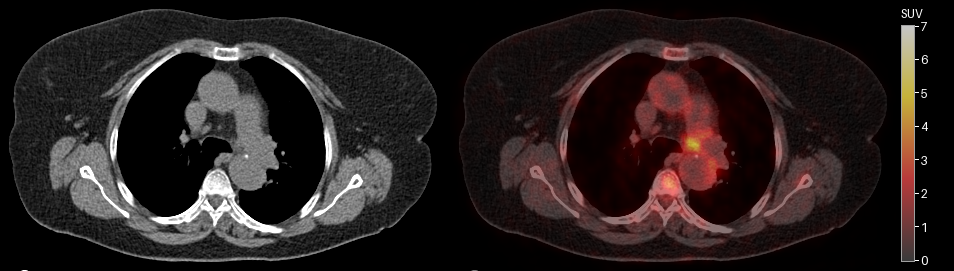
18F-FDG PET/CT, axial view; left: CT; right: fused PET/CT.
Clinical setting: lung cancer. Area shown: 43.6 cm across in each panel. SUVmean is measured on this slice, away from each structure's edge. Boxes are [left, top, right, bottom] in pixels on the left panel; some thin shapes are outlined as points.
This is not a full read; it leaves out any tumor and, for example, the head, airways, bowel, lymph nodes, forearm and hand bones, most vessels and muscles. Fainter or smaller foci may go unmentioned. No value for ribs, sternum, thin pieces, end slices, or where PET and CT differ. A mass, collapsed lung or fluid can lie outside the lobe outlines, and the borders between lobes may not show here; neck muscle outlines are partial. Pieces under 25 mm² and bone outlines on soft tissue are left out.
The slice passes through the chest.
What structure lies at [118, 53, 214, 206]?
Right upper lobe, SUVmean about 0.3.
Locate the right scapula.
Outline 83,166 90,168 106,196 125,211 128,216 124,215 104,197 99,186 94,181 82,176 80,169.
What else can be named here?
Left lower lobe: [239, 170, 317, 223]; SUVmean about 0.3
Vertebrae (parts of two levels): [202, 170, 232, 195] and [187, 201, 212, 220] and [218, 201, 230, 211] and [231, 212, 241, 221] and [210, 213, 221, 223]
Left scapula: [314, 175, 361, 215]
Aorta: [198, 72, 238, 112] and [228, 155, 264, 189]; SUVmean about 1.3
Right lower lobe: outline 213,155 214,155 214,157 213,157 212,160 210,161 210,166 209,168 204,172 203,177 201,178 200,184 198,185 197,194 195,195 194,200 190,202 190,205 188,206 187,208 185,208 183,211 178,212 177,214 171,214 170,215 162,215 161,214 158,214 157,212 151,211 151,210 148,208 148,207 152,206 153,204 163,204 164,202 165,204 174,204 175,202 181,201 182,199 186,198 187,196 198,186 199,181 201,180 202,173 203,173 205,171 205,169 207,168 208,164 210,163 211,158 213,157
Left deep back muscles: [219, 216, 249, 237]; SUVmean about 0.6
Left upper lobe: [241, 58, 324, 180]; SUVmean about 0.3
Left ribs: [271, 55, 307, 88] and [325, 130, 331, 168] and outline 232,194 235,203 249,217 264,226 275,227 280,231 261,231 243,223 229,201 and [299, 195, 318, 217]
Sternum: [213, 48, 238, 60]
Right deep back muscles: [184, 213, 210, 232]; SUVmean about 0.7
Pulmonary artery: [236, 99, 272, 166]; SUVmean about 1.7 away from the focus
Right ribs: [127, 53, 175, 98] and [110, 129, 117, 160] and [119, 182, 133, 205] and outline 200,191 203,194 202,201 186,220 178,223 162,223 153,218 175,216 184,212 197,201
There is a focus of increased uptake at the edge of the pulmonary artery (peak SUV 5.1 in this picture), at [234, 139, 248, 150].